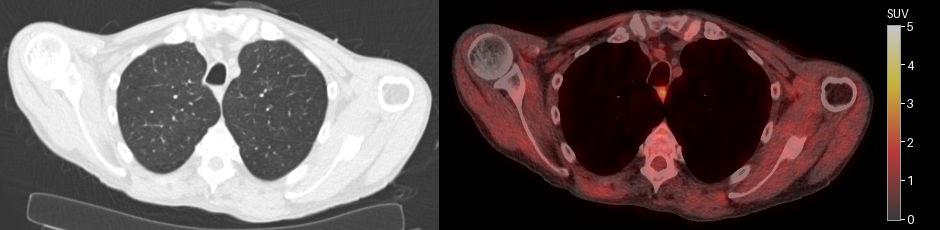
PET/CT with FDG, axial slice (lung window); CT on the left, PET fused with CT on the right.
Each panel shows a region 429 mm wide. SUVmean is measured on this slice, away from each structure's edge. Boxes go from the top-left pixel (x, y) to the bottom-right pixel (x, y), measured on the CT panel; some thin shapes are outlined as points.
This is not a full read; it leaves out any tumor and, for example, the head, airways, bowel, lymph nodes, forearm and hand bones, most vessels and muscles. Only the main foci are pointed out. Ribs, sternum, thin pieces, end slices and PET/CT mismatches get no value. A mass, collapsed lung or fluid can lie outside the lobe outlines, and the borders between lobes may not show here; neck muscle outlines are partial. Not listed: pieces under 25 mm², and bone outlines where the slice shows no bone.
Chest.
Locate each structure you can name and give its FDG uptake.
| Structure | Location | Uptake |
|---|---|---|
| lower lobe of the left lung | (228, 127) to (312, 180) | mean SUV 0.2 |
| lower lobe of the right lung | (148, 158) to (187, 172) | - |
| upper lobe of the left lung | (222, 39) to (327, 145) | mean SUV 0.2 |
| upper lobe of the right lung | (117, 41) to (219, 168) | mean SUV 0.3 |
| left paraspinal muscles | (217, 178) to (247, 200) | mean SUV 0.6 |
| right paraspinal muscles | (179, 175) to (209, 197) | mean SUV 0.4 |
| left clavicle | (241, 21) to (256, 38) | - |
| right clavicle | (184, 14) to (202, 37) | - |
| left humerus | (377, 75) to (413, 111) | mean SUV 0.5 |
| right humerus | (24, 33) to (69, 79) | mean SUV 0.3 |
| left scapula | outline (350, 134) (361, 136) (359, 147) (350, 159) (338, 161) (312, 190) (299, 196) (286, 195) (288, 192) (304, 192) (318, 181) (329, 170) | mean SUV 1.1 |
| right scapula | outline (70, 63) (75, 65) (82, 79) (78, 110) (85, 129) (102, 158) (113, 168) (121, 168) (123, 173) (113, 171) (97, 156) (65, 93) (51, 86) | mean SUV 0.7 |
| sternum | (201, 15) to (246, 30) | - |
| vertebrae (parts of two levels) | (205, 124) to (233, 143) and (197, 139) to (235, 191) | mean SUV 1.5 |
| right ribs | (165, 29) to (184, 41) and (133, 46) to (145, 57) and (109, 75) to (119, 89) and (109, 107) to (116, 123) and (119, 144) to (132, 161) | - |
| left ribs | (263, 22) to (282, 38) and (305, 50) to (319, 63) and (328, 82) to (336, 98) and (317, 122) to (329, 141) and (232, 147) to (240, 161) and (288, 166) to (305, 183) | - |
There is a focus of increased uptake in the chest, near the midline, next to the upper lobe of the left lung and the upper lobe of the right lung (SUV up to 2.9 here), at (217, 90) to (221, 94).